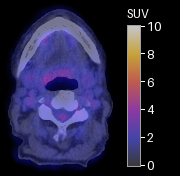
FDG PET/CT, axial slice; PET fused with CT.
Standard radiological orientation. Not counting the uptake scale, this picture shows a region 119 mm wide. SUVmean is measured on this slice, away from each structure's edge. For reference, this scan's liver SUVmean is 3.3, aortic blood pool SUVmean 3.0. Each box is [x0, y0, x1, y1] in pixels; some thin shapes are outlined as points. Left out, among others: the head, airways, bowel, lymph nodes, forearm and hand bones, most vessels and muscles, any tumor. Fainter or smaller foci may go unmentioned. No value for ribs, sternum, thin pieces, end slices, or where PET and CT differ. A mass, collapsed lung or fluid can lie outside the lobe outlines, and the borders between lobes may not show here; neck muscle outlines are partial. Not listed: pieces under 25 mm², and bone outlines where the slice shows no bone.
Level of the middle cervical spine.
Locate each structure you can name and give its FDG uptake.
Cervical vertebrae (parts of two levels): [53, 90, 73, 108] and [52, 100, 56, 107] and [69, 101, 76, 109] and [39, 106, 49, 112] and [74, 109, 85, 115] and outline 41,112 49,112 60,123 77,115 86,116 82,120 68,124 64,135 56,135 57,125 49,119 42,118 40,116